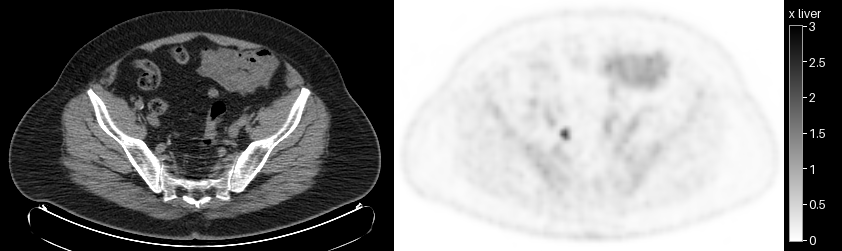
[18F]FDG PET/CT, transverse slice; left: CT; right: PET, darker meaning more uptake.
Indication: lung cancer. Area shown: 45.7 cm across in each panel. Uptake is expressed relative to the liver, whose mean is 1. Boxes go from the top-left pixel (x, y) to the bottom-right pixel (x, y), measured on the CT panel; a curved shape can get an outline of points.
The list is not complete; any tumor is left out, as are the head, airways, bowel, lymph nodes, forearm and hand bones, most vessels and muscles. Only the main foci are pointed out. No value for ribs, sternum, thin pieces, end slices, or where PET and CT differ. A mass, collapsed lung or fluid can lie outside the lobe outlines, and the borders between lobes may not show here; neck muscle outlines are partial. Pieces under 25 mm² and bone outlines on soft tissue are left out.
Pelvis.
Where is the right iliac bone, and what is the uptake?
Outline (89, 90) (102, 102) (115, 125) (130, 137) (143, 142) (157, 160) (158, 188) (154, 191) (139, 174) (121, 144) (99, 124); about 0.6 x liver.
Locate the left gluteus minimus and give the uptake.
Outline (309, 98) (315, 105) (312, 119) (297, 141) (277, 150) (276, 146) (297, 126); about 0.2 x liver.
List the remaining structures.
Right paraspinal muscles: (171, 199) to (190, 210)
Left iliopsoas muscle: (247, 89) to (299, 139); about 0.2 x liver
Right iliac artery: (135, 100) to (143, 109)
Left gluteus medius: outline (319, 106) (324, 108) (327, 115) (325, 140) (320, 152) (301, 163) (267, 172) (266, 168) (273, 159) (306, 134); about 0.2 x liver
Left gluteus maximus: (234, 166) to (315, 212); about 0.2 x liver
Left iliac vein: (228, 123) to (239, 138)
Right gluteus maximus: (65, 158) to (163, 215); about 0.3 x liver
Left iliac artery: (238, 116) to (245, 125)
Right gluteus minimus: outline (83, 97) (87, 99) (99, 126) (120, 147) (120, 151) (106, 145) (90, 131) (79, 107) (79, 101); about 0.3 x liver
Right iliopsoas muscle: (97, 90) to (144, 137); about 0.3 x liver
Sacrum: (160, 166) to (233, 207); about 0.4 x liver
Left iliac bone: outline (303, 88) (309, 94) (294, 129) (271, 149) (260, 169) (245, 187) (239, 192) (233, 191) (230, 188) (231, 180) (240, 156) (251, 143) (274, 134) (285, 124); about 0.5 x liver
Left paraspinal muscles: (208, 200) to (221, 210)
Right gluteus medius: outline (71, 103) (78, 105) (88, 133) (103, 147) (127, 162) (128, 169) (114, 169) (96, 161) (78, 158) (68, 151) (63, 115); about 0.2 x liver
Right iliac vein: (148, 115) to (158, 126)